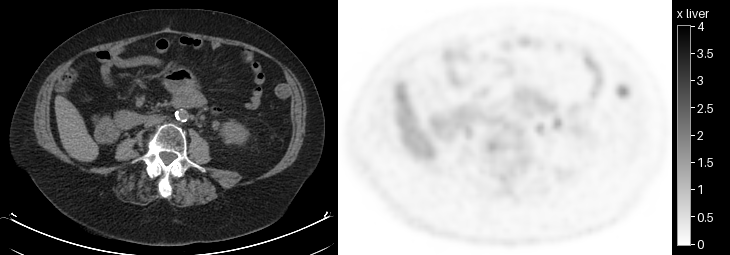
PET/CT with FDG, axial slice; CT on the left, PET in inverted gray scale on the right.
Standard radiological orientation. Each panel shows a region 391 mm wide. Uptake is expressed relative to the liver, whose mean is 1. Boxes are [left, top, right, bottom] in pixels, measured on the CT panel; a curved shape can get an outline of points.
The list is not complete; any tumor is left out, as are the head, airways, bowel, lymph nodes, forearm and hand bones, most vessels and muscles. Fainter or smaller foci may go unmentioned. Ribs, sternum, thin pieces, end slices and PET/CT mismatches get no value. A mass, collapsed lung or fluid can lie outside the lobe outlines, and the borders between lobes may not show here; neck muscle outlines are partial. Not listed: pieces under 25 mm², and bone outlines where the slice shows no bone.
Abdomen.
Left kidney: [221, 121, 248, 143]. The liver is at [54, 96, 98, 161], here 1.0 times the whole liver's mean. Stomach with its contents [163, 65, 198, 92]: about 0.3 x liver. Aorta: [176, 110, 186, 119]. IVC: [152, 117, 162, 123]. The left paraspinal muscles are at [172, 173, 214, 206], about 0.3 x liver. Right paraspinal muscles, [112, 169, 156, 204], about 0.2 x liver. Left psoas muscle, [189, 131, 208, 163], about 0.2 x liver. Right psoas muscle [116, 135, 141, 160]: about 0.4 x liver. The vertebrae (parts of two levels) are at outline 169,124 182,131 186,157 204,171 189,166 182,175 178,175 178,166 174,164 166,175 157,162 150,175 144,160 133,162 149,151 150,143 159,128 and [151, 164, 160, 176] and [170, 166, 177, 175] and [159, 180, 170, 196], about 0.7 x liver.